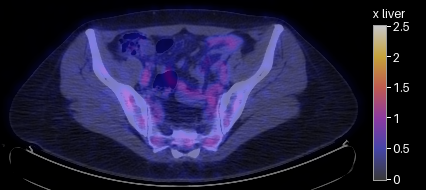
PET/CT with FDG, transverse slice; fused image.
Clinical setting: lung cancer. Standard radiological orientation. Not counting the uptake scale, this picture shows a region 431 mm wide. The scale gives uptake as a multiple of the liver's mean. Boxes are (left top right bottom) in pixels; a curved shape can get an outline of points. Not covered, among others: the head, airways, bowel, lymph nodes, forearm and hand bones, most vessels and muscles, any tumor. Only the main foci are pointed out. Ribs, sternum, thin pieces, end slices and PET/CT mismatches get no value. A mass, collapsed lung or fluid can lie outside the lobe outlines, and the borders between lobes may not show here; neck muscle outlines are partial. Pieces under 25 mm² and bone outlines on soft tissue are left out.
The slice passes through the pelvis.
Right iliac artery at (143 70 147 75). Left iliac vein: (220 73 228 83). The right iliac vein is at (140 76 148 86). Left gluteus maximus, outline 287,99 295,102 296,110 292,116 254,134 227,154 220,152 221,146 251,117, mean uptake 0.3 times the liver's. Right gluteus maximus, outline 73,103 95,109 138,136 150,149 151,156 142,156 119,141 83,124 71,110, mean uptake 0.3 times the liver's. Left gluteus medius outline 291,42 296,45 302,57 304,79 301,87 248,113 250,102 285,69: mean uptake 0.3 times the liver's. The right gluteus medius is at outline 70,50 75,51 76,67 83,81 116,103 123,113 121,118 64,94 61,87 61,66 63,57, mean uptake 0.3 times the liver's. The left gluteus minimus is at outline 281,35 285,35 288,40 282,69 275,78 258,88 257,84 272,67 276,44, mean uptake 0.3 times the liver's. Right gluteus minimus, outline 82,40 86,43 93,73 110,90 112,96 92,86 84,78 77,59, mean uptake 0.3 times the liver's. Left iliopsoas (224 33 270 81): mean uptake 0.3 times the liver's. Right iliopsoas (100 48 142 84): mean uptake 0.4 times the liver's. The left ilium is at outline 275,25 280,25 282,30 274,47 271,67 250,90 239,116 223,133 219,116 222,97 234,84 247,80 261,67, mean uptake 0.5 times the liver's. Right ilium, outline 88,29 93,31 100,60 108,74 131,87 143,101 147,112 144,134 130,123 115,93 95,74 89,40 85,33, mean uptake 0.6 times the liver's. Sacrum outline 218,107 222,136 215,150 205,148 202,143 197,142 194,147 198,149 198,153 194,157 187,155 191,150 186,146 180,148 178,151 181,155 175,157 171,151 175,146 173,144 153,151 147,137 148,109 155,128 168,137 179,130 207,135 213,128: mean uptake 0.7 times the liver's.